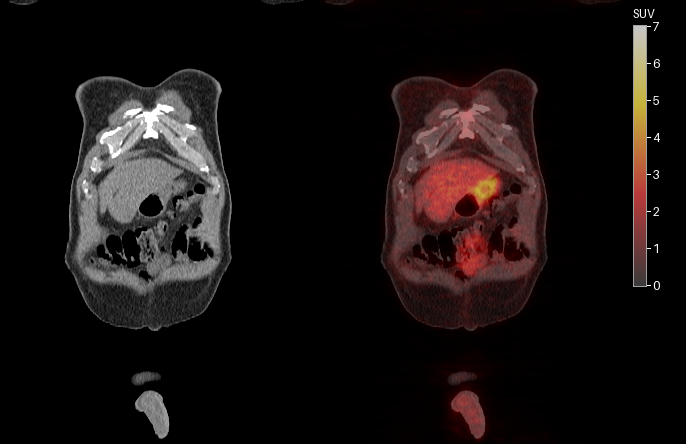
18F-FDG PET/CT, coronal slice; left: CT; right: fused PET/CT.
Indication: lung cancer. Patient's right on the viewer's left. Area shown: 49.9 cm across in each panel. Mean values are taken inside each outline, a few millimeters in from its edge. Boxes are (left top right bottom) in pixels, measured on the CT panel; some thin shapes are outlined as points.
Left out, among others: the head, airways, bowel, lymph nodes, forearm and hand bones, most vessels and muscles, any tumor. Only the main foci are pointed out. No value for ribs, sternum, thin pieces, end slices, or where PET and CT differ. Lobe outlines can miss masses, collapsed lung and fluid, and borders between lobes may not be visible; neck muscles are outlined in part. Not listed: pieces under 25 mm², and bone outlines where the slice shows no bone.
The plane lies in the front part of the trunk.
Liver (99 157 179 222): SUVmean about 2.3. The stomach is at (138 182 184 216), SUVmean about 1.9; in or next to it: peak SUV 4.9 in this picture. Sternum at (142 105 157 138).